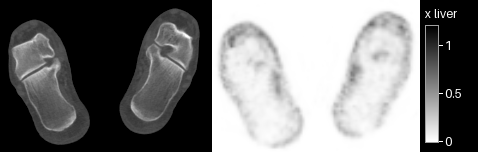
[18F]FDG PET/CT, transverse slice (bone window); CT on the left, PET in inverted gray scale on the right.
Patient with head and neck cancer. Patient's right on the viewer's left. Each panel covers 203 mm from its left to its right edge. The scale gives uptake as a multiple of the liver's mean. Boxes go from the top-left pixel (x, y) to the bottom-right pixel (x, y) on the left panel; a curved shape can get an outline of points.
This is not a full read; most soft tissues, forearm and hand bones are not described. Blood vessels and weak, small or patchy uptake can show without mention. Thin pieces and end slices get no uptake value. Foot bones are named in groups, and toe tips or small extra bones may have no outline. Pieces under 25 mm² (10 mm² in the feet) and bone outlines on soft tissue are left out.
The slice passes through the ankles or feet.
[{"structure": "left tarsal bones", "location": "(130, 22) to (192, 121)", "uptake": "mean uptake 0.1 times the liver's"}, {"structure": "right tarsal bones", "location": "(13, 33) to (75, 131)", "uptake": "mean uptake 0.1 times the liver's"}]